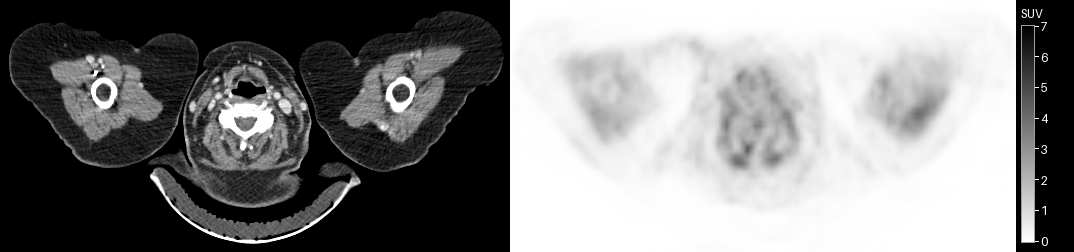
FDG PET/CT, transverse slice; CT on the left, PET in inverted gray scale on the right.
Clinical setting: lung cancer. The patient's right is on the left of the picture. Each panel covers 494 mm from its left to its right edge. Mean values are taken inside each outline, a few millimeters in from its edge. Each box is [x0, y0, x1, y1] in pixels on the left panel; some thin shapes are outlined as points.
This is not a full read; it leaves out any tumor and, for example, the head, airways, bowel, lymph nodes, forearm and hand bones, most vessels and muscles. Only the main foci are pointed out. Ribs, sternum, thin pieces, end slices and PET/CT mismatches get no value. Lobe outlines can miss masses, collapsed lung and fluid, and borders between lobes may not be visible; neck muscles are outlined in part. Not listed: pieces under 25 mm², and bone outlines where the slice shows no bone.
Level of the middle cervical spine.
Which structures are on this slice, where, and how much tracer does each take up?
Outlined structures:
Left humerus: [386, 77, 414, 112]; SUVmean 1.6
Right humerus: [91, 77, 116, 108]; SUVmean 1.3
Left scapula: [378, 123, 387, 129]
Cervical vertebrae (parts of two levels): [218, 102, 271, 138] and [240, 141, 245, 149]; SUVmean 2.1